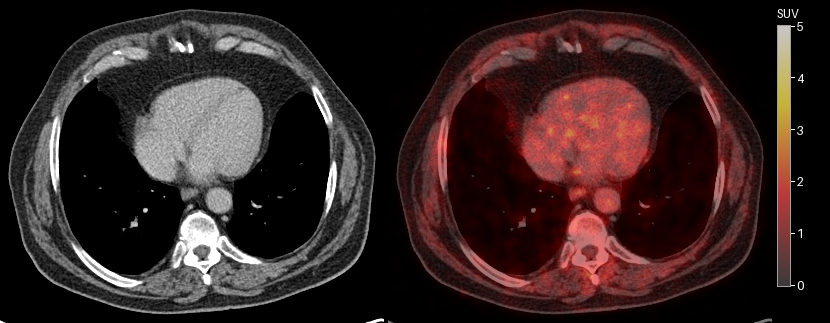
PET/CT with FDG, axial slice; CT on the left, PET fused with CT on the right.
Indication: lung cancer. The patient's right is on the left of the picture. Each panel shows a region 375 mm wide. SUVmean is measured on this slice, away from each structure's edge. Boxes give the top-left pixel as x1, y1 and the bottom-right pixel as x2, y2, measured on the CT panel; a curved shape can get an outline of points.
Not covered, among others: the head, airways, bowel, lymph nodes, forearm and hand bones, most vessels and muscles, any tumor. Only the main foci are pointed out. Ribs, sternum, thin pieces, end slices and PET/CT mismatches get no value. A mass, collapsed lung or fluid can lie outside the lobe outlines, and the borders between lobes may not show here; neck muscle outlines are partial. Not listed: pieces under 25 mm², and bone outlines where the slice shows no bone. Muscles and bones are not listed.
Thoracic level.
The left lower lobe is at x1=228 y1=93 x2=328 y2=257, SUVmean 0.4. Right lower lobe x1=60 y1=132 x2=182 y2=274: SUVmean 0.4. The right middle lobe is at x1=60 y1=81 x2=118 y2=151, SUVmean 0.4. Myocardium, outline 240,86 248,87 261,98 265,112 264,137 258,154 247,168 236,174 226,174 223,169 245,154 254,134 257,106 248,94 240,94 224,107 213,125 198,138 194,149 189,145 188,137 195,123 215,101, SUVmean 1.5. Left atrium, x1=186 y1=150 x2=222 y2=180, SUVmean 1.4. Right atrium x1=132 y1=115 x2=187 y2=179: SUVmean 1.4. Left ventricle, x1=195 y1=95 x2=256 y2=168, SUVmean 1.6. Right ventricle, x1=154 y1=76 x2=241 y2=139, SUVmean 1.4. Aorta x1=206 y1=187 x2=231 y2=212: SUVmean 1.6. Inferior vena cava at x1=163 y1=169 x2=176 y2=180.